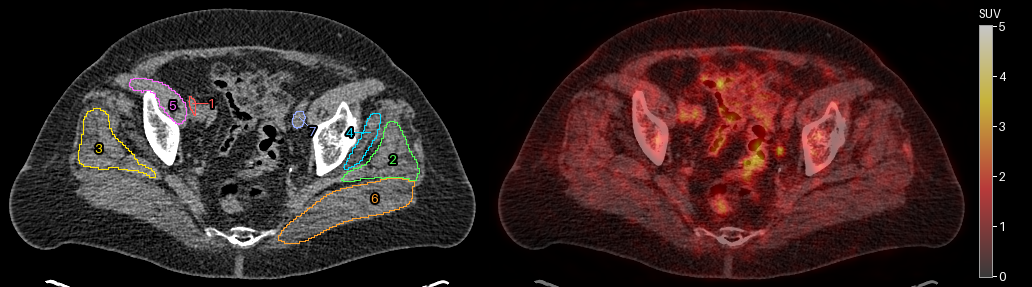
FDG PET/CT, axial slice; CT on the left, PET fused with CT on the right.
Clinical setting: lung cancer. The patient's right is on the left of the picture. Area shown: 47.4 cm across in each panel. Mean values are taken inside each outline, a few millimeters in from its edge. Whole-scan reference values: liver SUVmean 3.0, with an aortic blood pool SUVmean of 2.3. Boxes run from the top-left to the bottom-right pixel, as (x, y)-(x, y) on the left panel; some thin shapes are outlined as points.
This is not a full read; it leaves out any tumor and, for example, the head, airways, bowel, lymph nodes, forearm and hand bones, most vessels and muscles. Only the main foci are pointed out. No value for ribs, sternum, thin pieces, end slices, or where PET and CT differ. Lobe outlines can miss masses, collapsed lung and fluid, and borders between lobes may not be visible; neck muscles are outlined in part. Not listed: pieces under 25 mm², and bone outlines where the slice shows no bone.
Pelvic level.
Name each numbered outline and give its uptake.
1: right external iliac artery
2: left gluteus medius, mean SUV 0.8
3: right gluteus medius, mean SUV 1.0
4: left gluteus minimus, mean SUV 1.0
5: right iliopsoas muscle, mean SUV 1.2
6: left gluteus maximus, mean SUV 0.8
7: left external iliac vein
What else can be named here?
Left external iliac artery: (296, 99)-(308, 110)
Right external iliac vein: (195, 105)-(205, 121)
Right gluteus maximus: (76, 167)-(206, 246); mean SUV 0.7
Right gluteus minimus: (115, 98)-(152, 157); mean SUV 0.7
Left iliopsoas muscle: (307, 82)-(376, 123); mean SUV 0.8
Left pelvic bone: (313, 102)-(356, 175); mean SUV 1.3
Right pelvic bone: (144, 91)-(179, 164); mean SUV 1.4
Sacrum: (206, 227)-(274, 246); mean SUV 0.8